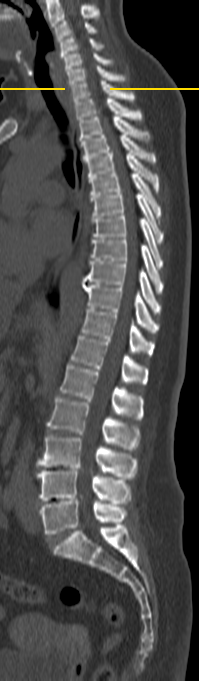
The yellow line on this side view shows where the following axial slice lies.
The slice is at C7.
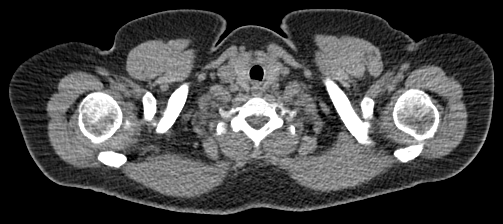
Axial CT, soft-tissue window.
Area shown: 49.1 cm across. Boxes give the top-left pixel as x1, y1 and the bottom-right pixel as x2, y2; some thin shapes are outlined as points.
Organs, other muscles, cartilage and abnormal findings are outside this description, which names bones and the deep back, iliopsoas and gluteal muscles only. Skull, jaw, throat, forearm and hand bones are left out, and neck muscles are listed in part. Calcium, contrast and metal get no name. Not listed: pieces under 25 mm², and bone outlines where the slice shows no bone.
Labeled structures:
C7 vertebra: x1=219 y1=98 x2=294 y2=142
Part of T1: x1=218 y1=122 x2=225 y2=132 and x1=289 y1=127 x2=294 y2=132
Left clavicle: outline 327,79 342,92 359,118 372,123 374,129 369,134 370,142 359,140 350,131 327,88
Right clavicle: outline 184,84 187,92 180,110 167,129 156,132 150,124 162,117 171,96
Left humerus: x1=393 y1=89 x2=438 y2=140
Right humerus: x1=78 y1=92 x2=122 y2=143
Left scapula: x1=395 y1=141 x2=422 y2=161 and x1=361 y1=99 x2=372 y2=121
Right scapula: x1=121 y1=93 x2=155 y2=132 and x1=98 y1=151 x2=125 y2=166
Left deep back muscles (part): x1=263 y1=132 x2=292 y2=160
Right deep back muscles (part): x1=219 y1=133 x2=249 y2=160